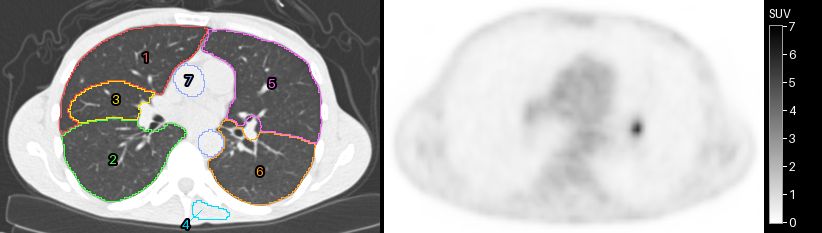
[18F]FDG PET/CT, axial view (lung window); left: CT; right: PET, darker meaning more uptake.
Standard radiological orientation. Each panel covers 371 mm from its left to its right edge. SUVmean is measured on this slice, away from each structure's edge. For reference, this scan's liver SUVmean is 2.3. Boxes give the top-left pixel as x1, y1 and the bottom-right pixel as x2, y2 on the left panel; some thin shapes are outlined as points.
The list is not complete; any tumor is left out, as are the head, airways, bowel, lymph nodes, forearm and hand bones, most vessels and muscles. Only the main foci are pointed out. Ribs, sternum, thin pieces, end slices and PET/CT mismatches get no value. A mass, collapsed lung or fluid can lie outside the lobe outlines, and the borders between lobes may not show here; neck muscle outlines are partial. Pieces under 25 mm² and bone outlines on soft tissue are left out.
Chest.
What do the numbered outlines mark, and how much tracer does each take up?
1: right upper lobe, SUVmean about 0.3, well below the liver
2: right lower lobe, SUVmean about 0.5, well below the liver
3: right middle lobe, SUVmean about 0.4, well below the liver
4: left deep back muscles, SUVmean about 0.8
5: left upper lobe, SUVmean about 0.4, well below the liver
6: left lower lobe, SUVmean about 0.5, well below the liver
7: aorta, SUVmean about 1.9, below the liver
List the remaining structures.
Left atrium: x1=182 y1=106 x2=209 y2=125
Pulmonary artery: x1=204 y1=60 x2=234 y2=94 and x1=247 y1=128 x2=255 y2=139; SUVmean about 1.8, below the liver
Right deep back muscles: x1=147 y1=200 x2=181 y2=219; SUVmean about 0.9
Left scapula: outline 349,145 353,148 351,158 337,166 327,180 317,188 311,189 313,184 322,181 334,168 340,155
Right scapula: outline 30,142 38,144 43,150 50,172 58,181 67,183 68,190 62,188 51,177 41,157 29,152 27,145
Sternum: x1=175 y1=13 x2=208 y2=25
Vertebrae (parts of two levels): outline 185,143 201,155 203,185 220,204 212,204 200,193 190,194 195,187 191,176 178,178 180,194 173,191 164,201 153,204 153,198 170,184 170,154 and x1=181 y1=198 x2=191 y2=214
Right ribs: x1=61 y1=61 x2=74 y2=82 and x1=51 y1=105 x2=58 y2=120 and x1=55 y1=137 x2=61 y2=157 and outline 164,170 167,181 149,200 134,207 110,207 143,192 and x1=67 y1=171 x2=87 y2=197
Left ribs: x1=312 y1=63 x2=321 y2=82 and x1=321 y1=105 x2=326 y2=119 and x1=315 y1=141 x2=321 y2=162 and outline 207,171 231,197 247,205 263,206 269,210 250,213 230,207 206,183 and x1=285 y1=177 x2=309 y2=204